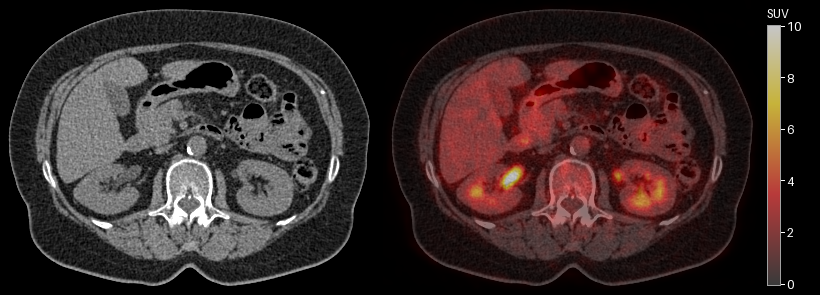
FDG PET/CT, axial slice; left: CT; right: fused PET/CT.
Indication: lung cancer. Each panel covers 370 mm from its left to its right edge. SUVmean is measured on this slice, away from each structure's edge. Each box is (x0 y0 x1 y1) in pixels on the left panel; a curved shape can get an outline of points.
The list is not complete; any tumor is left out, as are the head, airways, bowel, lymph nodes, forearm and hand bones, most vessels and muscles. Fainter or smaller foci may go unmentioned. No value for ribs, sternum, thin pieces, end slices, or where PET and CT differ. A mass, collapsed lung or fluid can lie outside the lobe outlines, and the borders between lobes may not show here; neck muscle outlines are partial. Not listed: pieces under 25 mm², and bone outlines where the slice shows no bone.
Abdomen.
Structures:
- Gallbladder: (103 82 128 115); SUVmean 2.4
- Left kidney: (237 159 293 215); SUVmean 3.3
- Right kidney: (74 164 137 214); SUVmean 3.0
- Liver: (57 58 147 183) and (162 61 201 78); SUVmean 2.2
- Pancreas: (142 99 182 144); SUVmean 2.6
- Stomach: (145 59 239 104); SUVmean 1.6; in or next to it: peak SUV 4.2 in this picture
- Aorta: (188 136 207 154); SUVmean 2.0
- Inferior vena cava: (155 145 168 152)
- Left deep back muscles: (197 221 264 258); SUVmean 0.8
- Right deep back muscles: (112 219 184 257); SUVmean 0.7
- Left psoas: (215 171 225 204)
- Right psoas: (152 175 161 203)
- Vertebra: (149 159 228 226); SUVmean 2.3
- Right ribs: (43 161 54 186) and (92 219 110 227)
- Left ribs: (329 156 338 180) and (277 216 294 224)
On PET there is increased uptake at (231 171 239 181) and (247 179 281 208), in or next to the left kidney (highest among them: peak SUV 6.3 in this picture). Increased uptake in or close to the right kidney lies at (86 184 100 198) and (116 166 140 190); highest among them: peak above SUV 10, the top of the scale.